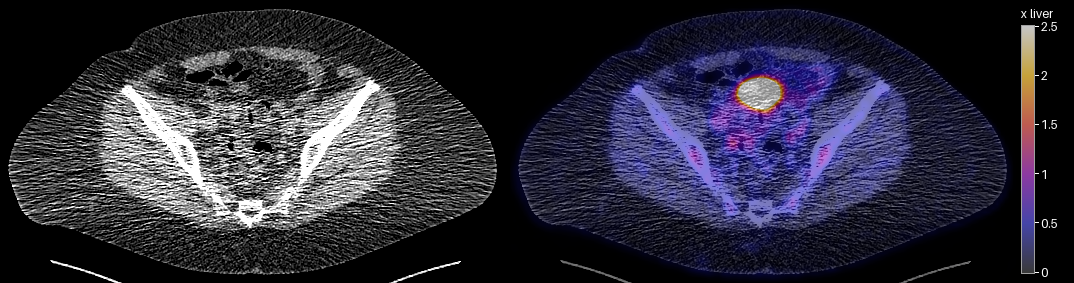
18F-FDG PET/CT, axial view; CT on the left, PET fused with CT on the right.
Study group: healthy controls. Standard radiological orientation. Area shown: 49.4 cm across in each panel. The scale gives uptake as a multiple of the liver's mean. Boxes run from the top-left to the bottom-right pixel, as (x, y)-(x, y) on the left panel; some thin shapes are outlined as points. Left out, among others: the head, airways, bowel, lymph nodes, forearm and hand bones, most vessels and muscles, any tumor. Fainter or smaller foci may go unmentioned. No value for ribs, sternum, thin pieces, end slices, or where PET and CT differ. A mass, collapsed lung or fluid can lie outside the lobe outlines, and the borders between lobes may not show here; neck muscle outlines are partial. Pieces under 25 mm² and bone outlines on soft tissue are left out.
The slice passes through the pelvis.
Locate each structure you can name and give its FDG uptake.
Structures:
- Left iliac artery: (294, 116)-(299, 123)
- Right iliac artery: (198, 112)-(207, 128)
- Left iliac vein: (284, 120)-(296, 134)
- Right iliac vein: (204, 118)-(216, 129)
- Left gluteus maximus: outline (385, 155) (390, 168) (376, 185) (326, 209) (313, 219) (305, 222) (292, 219) (292, 209) (335, 176) (363, 161); about 0.3 x liver
- Right gluteus maximus: outline (118, 166) (139, 167) (158, 180) (174, 184) (200, 198) (210, 207) (213, 223) (206, 225) (180, 212) (147, 202) (112, 177) (107, 167); about 0.3 x liver
- Left gluteus medius: (328, 98)-(394, 171); about 0.3 x liver
- Right gluteus medius: (101, 106)-(177, 175); about 0.3 x liver
- Left gluteus minimus: outline (371, 93) (379, 93) (379, 100) (367, 122) (345, 139) (338, 140) (340, 133) (354, 119) (361, 104); about 0.3 x liver
- Right gluteus minimus: outline (120, 100) (126, 100) (133, 106) (143, 123) (165, 144) (168, 152) (147, 142) (127, 123) (118, 105); about 0.3 x liver
- Left iliopsoas muscle: (301, 80)-(363, 132); about 0.3 x liver
- Right iliopsoas muscle: (140, 86)-(194, 135); about 0.3 x liver
- Left iliac bone: outline (369, 80) (377, 84) (376, 91) (362, 101) (356, 115) (334, 136) (307, 177) (300, 177) (301, 153) (309, 138) (353, 103); about 0.6 x liver
- Right iliac bone: outline (124, 86) (130, 86) (142, 96) (169, 126) (190, 141) (196, 152) (200, 182) (205, 188) (194, 182) (167, 144) (144, 123) (137, 106) (121, 91); about 0.6 x liver
- Sacrum: outline (288, 189) (294, 192) (288, 198) (287, 212) (264, 212) (259, 222) (252, 222) (251, 226) (233, 212) (217, 214) (211, 196) (214, 193) (220, 197) (231, 212) (236, 212) (238, 201) (244, 200) (260, 201) (263, 207) (270, 209); about 0.5 x liver
There is also increased uptake at (227, 78)-(270, 109) (peak above the display maximum of 2.5 x liver).